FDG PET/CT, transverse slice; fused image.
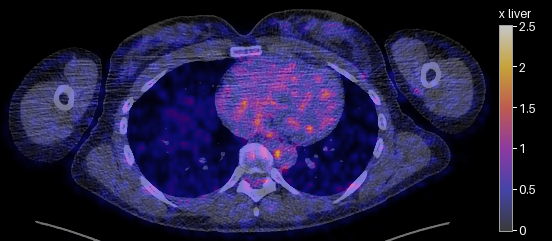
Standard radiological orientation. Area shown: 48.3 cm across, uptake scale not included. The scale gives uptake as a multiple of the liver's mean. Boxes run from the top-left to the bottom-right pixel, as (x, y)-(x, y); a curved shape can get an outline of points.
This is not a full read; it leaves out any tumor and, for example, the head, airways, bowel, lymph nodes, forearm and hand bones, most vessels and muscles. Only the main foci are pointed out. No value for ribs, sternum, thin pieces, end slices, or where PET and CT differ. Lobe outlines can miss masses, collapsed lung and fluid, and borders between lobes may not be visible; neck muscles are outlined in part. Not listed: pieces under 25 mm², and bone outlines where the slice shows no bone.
Thoracic level.
[{"structure": "left lower lobe", "location": "(283, 127)-(377, 195)", "uptake": "mean uptake 0.3 times the liver's"}, {"structure": "right lower lobe", "location": "(128, 107)-(245, 198)", "uptake": "mean uptake 0.4 times the liver's"}, {"structure": "right middle lobe", "location": "(130, 59)-(233, 117)", "uptake": "mean uptake 0.3 times the liver's"}, {"structure": "left upper lobe", "location": "(337, 76)-(377, 129)", "uptake": "mean uptake 0.2 times the liver's"}, {"structure": "myocardium", "location": "outline (315, 68) (326, 68) (340, 80) (344, 104) (334, 129) (323, 138) (307, 143) (299, 141) (295, 133) (317, 133) (330, 121) (336, 109) (336, 90) (332, 80) (324, 75) (313, 76) (284, 99) (277, 112) (271, 104) (276, 94) (291, 80)", "uptake": "mean uptake 0.6 times the liver's"}, {"structure": "left atrium", "location": "(275, 116)-(294, 133)"}, {"structure": "right atrium", "location": "(216, 82)-(270, 133)", "uptake": "mean uptake 0.8 times the liver's"}, {"structure": "left ventricle", "location": "(278, 76)-(335, 133)", "uptake": "mean uptake 0.7 times the liver's"}, {"structure": "right ventricle", "location": "(235, 56)-(317, 104)", "uptake": "mean uptake 0.7 times the liver's"}, {"structure": "aorta", "location": "(275, 145)-(298, 168)", "uptake": "mean uptake 0.7 times the liver's"}, {"structure": "left deep back muscles", "location": "(262, 194)-(304, 218)", "uptake": "mean uptake 0.3 times the liver's"}, {"structure": "right deep back muscles", "location": "(210, 194)-(252, 218)", "uptake": "mean uptake 0.3 times the liver's"}, {"structure": "left humerus", "location": "(421, 62)-(440, 87)", "uptake": "mean uptake 0.3 times the liver's"}, {"structure": "right humerus", "location": "(54, 85)-(74, 110)", "uptake": "mean uptake 0.2 times the liver's"}, {"structure": "sternum", "location": "(230, 46)-(261, 56)"}, {"structure": "vertebrae (parts of two levels)", "location": "(241, 144)-(270, 160) and (264, 179)-(274, 186) and (241, 181)-(247, 186) and (238, 185)-(275, 200)"}, {"structure": "right ribs", "location": "(141, 71)-(164, 90) and (122, 99)-(132, 112) and (121, 119)-(126, 133) and (124, 145)-(133, 164) and (220, 168)-(240, 192) and (141, 177)-(175, 206)"}, {"structure": "left ribs", "location": "(328, 64)-(357, 81) and (368, 91)-(380, 104) and (378, 114)-(384, 129) and (373, 139)-(381, 156) and (273, 170)-(298, 193) and (333, 171)-(366, 203)"}]